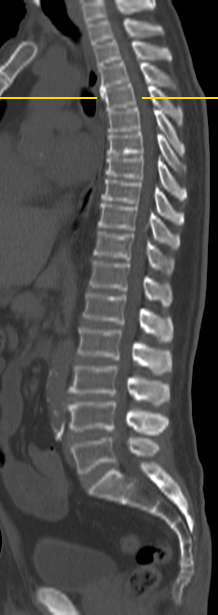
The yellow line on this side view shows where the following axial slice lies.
Level: T5.
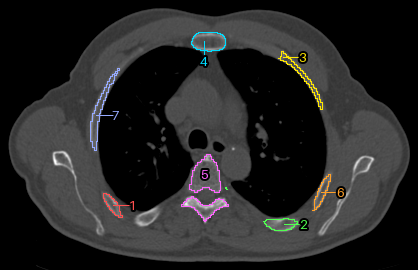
Axial CT, bone window.
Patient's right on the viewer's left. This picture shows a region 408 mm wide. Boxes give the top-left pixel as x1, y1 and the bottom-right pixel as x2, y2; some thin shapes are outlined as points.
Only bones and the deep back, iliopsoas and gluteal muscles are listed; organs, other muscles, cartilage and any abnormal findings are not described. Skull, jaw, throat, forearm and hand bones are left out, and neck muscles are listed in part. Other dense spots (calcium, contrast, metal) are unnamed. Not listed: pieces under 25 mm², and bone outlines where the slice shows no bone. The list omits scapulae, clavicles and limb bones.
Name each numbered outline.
1: right 4th rib
2: left 5th rib
3: left 3rd rib
4: sternum
5: T5 vertebra
6: left 4th rib
7: right 3rd rib
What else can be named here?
Right 5th rib: x1=135 y1=207 x2=159 y2=226
Left deep back muscles: x1=211 y1=211 x2=248 y2=237
Right deep back muscles: x1=164 y1=210 x2=200 y2=237